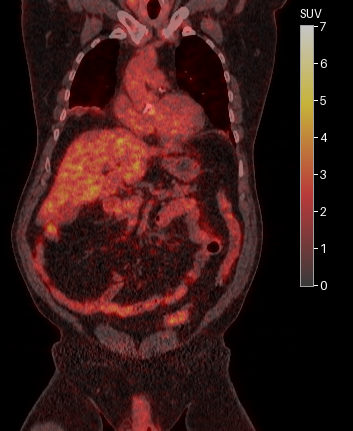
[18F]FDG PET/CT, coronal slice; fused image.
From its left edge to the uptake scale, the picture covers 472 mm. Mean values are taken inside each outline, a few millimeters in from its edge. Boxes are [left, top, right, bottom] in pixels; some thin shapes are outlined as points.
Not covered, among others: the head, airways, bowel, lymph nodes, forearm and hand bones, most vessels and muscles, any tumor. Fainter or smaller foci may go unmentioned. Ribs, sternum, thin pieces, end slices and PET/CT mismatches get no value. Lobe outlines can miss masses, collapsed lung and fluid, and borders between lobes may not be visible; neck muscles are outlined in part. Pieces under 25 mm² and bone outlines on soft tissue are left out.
The plane lies in the middle of the trunk.
Gallbladder [53, 202, 79, 224]: SUVmean 1.9. Liver: [35, 129, 177, 226]. The right middle lobe is at [78, 90, 113, 106]. The left upper lobe is at [176, 36, 229, 130] and [230, 133, 233, 140], SUVmean 0.5. The right upper lobe is at [70, 39, 117, 106], SUVmean 0.5. The pancreas is at [115, 195, 140, 216] and [167, 184, 196, 198], SUVmean 2.2. Stomach: [162, 156, 199, 181]. Left thyroid lobe [153, 0, 169, 27]: SUVmean 1.6. Right thyroid lobe, [137, 0, 152, 25], SUVmean 1.7. The myocardium is at outline 176,90 186,92 196,99 201,105 204,114 202,128 190,138 177,141 167,140 161,136 152,125 150,119 151,116 158,122 159,126 169,133 176,133 177,135 189,131 197,123 197,111 194,105 186,98 175,96 174,98 161,100 164,94 175,92, SUVmean 1.5. Right atrium [113, 94, 150, 132]: SUVmean 2.2. The left ventricle is at [150, 97, 197, 134], SUVmean 2.2. Aorta [126, 51, 156, 108]: SUVmean 2.2. Portal and splenic vein: [157, 191, 168, 200] and [133, 197, 142, 203]. Pulmonary artery [145, 71, 163, 85]: SUVmean 2.2. The left clavicle is at [162, 6, 188, 36], SUVmean 1.1. The right clavicle is at [117, 11, 146, 42], SUVmean 1.3. Right ribs at [109, 28, 124, 38] and [91, 39, 99, 48] and [76, 52, 83, 63] and [70, 71, 74, 80] and [65, 88, 69, 98] and [60, 109, 65, 119] and [54, 129, 58, 138] and [45, 157, 48, 171]. Left ribs at [182, 28, 193, 35] and [206, 39, 212, 48] and [218, 54, 224, 63] and [224, 71, 228, 80] and [228, 90, 231, 100] and [228, 109, 233, 121] and [233, 131, 238, 141] and [239, 159, 241, 175].